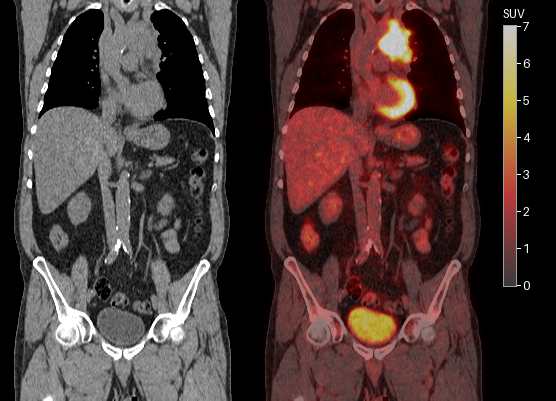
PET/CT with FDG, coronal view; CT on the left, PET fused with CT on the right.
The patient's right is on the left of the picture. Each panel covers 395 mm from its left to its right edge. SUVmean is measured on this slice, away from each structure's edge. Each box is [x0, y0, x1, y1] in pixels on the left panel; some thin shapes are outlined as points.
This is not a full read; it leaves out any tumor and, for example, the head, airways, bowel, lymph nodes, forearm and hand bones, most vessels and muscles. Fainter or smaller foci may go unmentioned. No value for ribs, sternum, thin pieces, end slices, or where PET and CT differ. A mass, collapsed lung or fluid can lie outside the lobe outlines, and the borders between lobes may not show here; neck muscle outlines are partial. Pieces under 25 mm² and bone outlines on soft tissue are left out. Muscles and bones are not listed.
The plane lies in the middle of the trunk.
| Structure | Location | Uptake |
|---|---|---|
| left adrenal gland | [134, 163, 151, 179] | - |
| left kidney | [157, 191, 176, 214] | - |
| right kidney | [65, 191, 89, 224] | SUVmean 2.0 |
| liver | [34, 105, 118, 213] | SUVmean 2.0 |
| left lower lobe | [154, 86, 214, 132] | SUVmean 0.5 |
| right lower lobe | [40, 97, 97, 111] | - |
| right middle lobe | [45, 69, 99, 102] | SUVmean 0.5 |
| left upper lobe | [152, 7, 204, 102] | SUVmean 0.6 |
| right upper lobe | [52, 7, 102, 70] | SUVmean 0.5 |
| pancreas | [157, 157, 173, 166] | SUVmean 1.7 |
| stomach | [128, 124, 171, 151] | SUVmean 1.9 |
| myocardium | outline 145,81 152,81 158,84 163,94 163,106 149,117 135,117 130,113 131,109 136,112 147,111 154,102 152,90 143,85 | above SUV 7, the top of the scale |
| left atrium | [115, 82, 142, 108] | SUVmean 1.9 |
| right atrium | [100, 84, 118, 111] | SUVmean 1.2 |
| left ventricle | [132, 86, 153, 111] | SUVmean 3.4 |
| aorta | [116, 171, 130, 239] and [111, 30, 138, 51] and [106, 56, 122, 81] | SUVmean 1.4 |
| left iliac or femoral artery | [122, 238, 131, 254] and [152, 294, 156, 299] | - |
| right iliac or femoral artery | [105, 238, 121, 263] and [87, 289, 93, 293] | SUVmean 1.5 |
| left iliac or femoral vein | [152, 300, 156, 310] | - |
| right iliac or femoral vein | [86, 294, 92, 303] | - |
| inferior vena cava | [95, 146, 115, 239] and [100, 111, 115, 143] | SUVmean 1.3 |
| portal and splenic vein | [149, 161, 153, 166] | - |
| pulmonary artery | [120, 51, 137, 70] | SUVmean 1.5 |
Increased uptake in the chest, left of the midline, next to the left upper lobe and the aorta covers [127, 17, 162, 65] (peak above SUV 7, the top of the scale).
Further areas of uptake in the abdomen or pelvis: [98, 309, 142, 340]; peak SUV 5.9 in this picture.